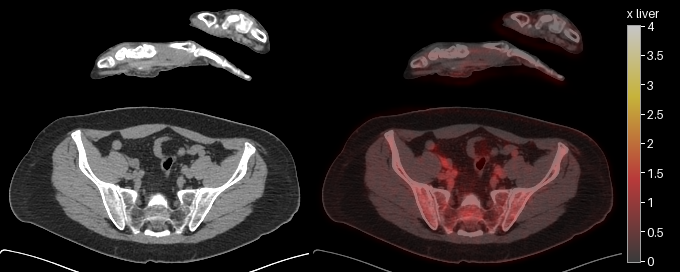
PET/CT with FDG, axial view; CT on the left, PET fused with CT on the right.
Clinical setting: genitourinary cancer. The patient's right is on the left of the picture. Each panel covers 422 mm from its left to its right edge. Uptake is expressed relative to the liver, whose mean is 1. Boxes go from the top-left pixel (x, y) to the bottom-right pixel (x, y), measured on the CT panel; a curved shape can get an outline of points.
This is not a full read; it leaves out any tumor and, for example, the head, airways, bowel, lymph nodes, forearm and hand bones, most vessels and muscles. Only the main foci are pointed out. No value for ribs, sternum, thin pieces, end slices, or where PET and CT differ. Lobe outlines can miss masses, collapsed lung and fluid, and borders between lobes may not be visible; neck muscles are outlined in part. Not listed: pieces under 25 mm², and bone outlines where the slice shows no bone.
Pelvic level.
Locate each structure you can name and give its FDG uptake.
Structures:
- Left iliac artery: (200, 152) to (202, 156)
- Right iliac artery: (125, 166) to (131, 177)
- Left iliac vein: (184, 168) to (193, 177)
- Right iliac vein: (127, 173) to (136, 178)
- Left paraspinal muscles: (167, 235) to (179, 241)
- Right paraspinal muscles: (133, 232) to (152, 241)
- Left gluteus maximus: outline (246, 208) (249, 209) (248, 214) (235, 225) (211, 237) (197, 241) (191, 240) (192, 236) (207, 224); about 0.2 x liver
- Right gluteus maximus: outline (57, 195) (76, 202) (110, 224) (124, 237) (109, 237) (71, 217) (59, 204); about 0.2 x liver
- Left gluteus medius: outline (257, 160) (263, 164) (265, 170) (260, 193) (222, 214) (207, 218) (208, 212) (221, 196) (250, 176) (254, 162); about 0.3 x liver
- Right gluteus medius: (53, 147) to (103, 210); about 0.3 x liver
- Right gluteus minimus: outline (70, 142) (76, 151) (77, 164) (91, 184) (82, 180) (70, 169) (67, 158); about 0.3 x liver
- Left iliopsoas muscle: (192, 149) to (242, 186); about 0.3 x liver
- Right iliopsoas muscle: (84, 142) to (127, 182); about 0.3 x liver
- Left iliac bone: outline (246, 142) (254, 148) (254, 151) (249, 156) (244, 175) (215, 197) (199, 225) (191, 230) (189, 223) (198, 190) (204, 187) (215, 188) (225, 183) (240, 166); about 0.8 x liver
- Right iliac bone: outline (77, 130) (80, 132) (80, 140) (90, 169) (104, 182) (117, 187) (115, 192) (120, 199) (125, 218) (122, 229) (119, 229) (110, 218) (99, 187) (81, 170) (77, 144) (71, 136) (71, 133); about 0.8 x liver
- Sacrum: (117, 188) to (197, 237); about 0.8 x liver